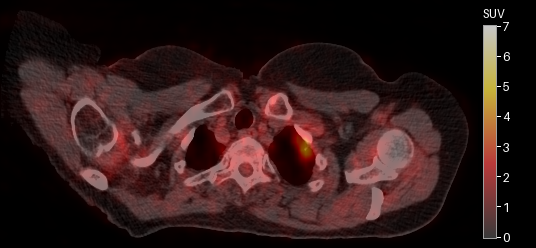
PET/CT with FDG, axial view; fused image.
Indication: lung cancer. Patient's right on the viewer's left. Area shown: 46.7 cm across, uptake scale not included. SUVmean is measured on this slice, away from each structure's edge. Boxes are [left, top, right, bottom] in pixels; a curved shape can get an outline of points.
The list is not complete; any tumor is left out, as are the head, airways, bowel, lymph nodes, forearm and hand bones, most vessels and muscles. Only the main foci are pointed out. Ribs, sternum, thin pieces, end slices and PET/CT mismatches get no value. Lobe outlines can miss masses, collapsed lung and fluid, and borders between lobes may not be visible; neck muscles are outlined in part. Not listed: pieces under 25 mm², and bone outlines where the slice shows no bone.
Level of the thoracic inlet.
The left upper lobe is at [271, 128, 313, 183], SUVmean about 0.6 outside the focus. Right upper lobe [186, 127, 222, 169]: SUVmean about 0.5. Left deep back muscles [248, 185, 279, 210]: SUVmean about 0.8. Right deep back muscles, [208, 181, 237, 203], SUVmean about 0.8. The left clavicle is at [265, 94, 296, 119], SUVmean about 1.5. The right clavicle is at outline 223,90 231,96 230,109 198,119 188,116 177,133 164,140 161,151 152,162 144,166 130,164 130,156 152,151 190,109, SUVmean about 0.8. Left humerus, [376, 129, 413, 171], SUVmean about 0.6. Right humerus [71, 97, 117, 157]: SUVmean about 0.6. The left scapula is at outline 375,156 398,174 378,184 383,196 380,212 375,218 368,219 371,191 360,184 355,188 359,184 353,181 349,184 346,171 370,165, SUVmean about 0.9. Right scapula, [82, 168, 107, 189] and [133, 131, 143, 155], SUVmean about 0.8. Vertebrae (parts of two levels) [229, 138, 262, 153] and [211, 154, 271, 190]: SUVmean about 1.5. The right ribs are at [181, 130, 193, 149] and outline 225,155 228,158 227,163 207,180 196,184 185,182 189,178 217,166 and [175, 161, 185, 172]. Left ribs at [295, 125, 311, 143] and [315, 154, 325, 169] and [263, 156, 273, 172] and [308, 181, 322, 190].
A focus of increased uptake lies at the edge of the left upper lobe, at [300, 140, 311, 156]; peak SUV 4.4 in this picture.